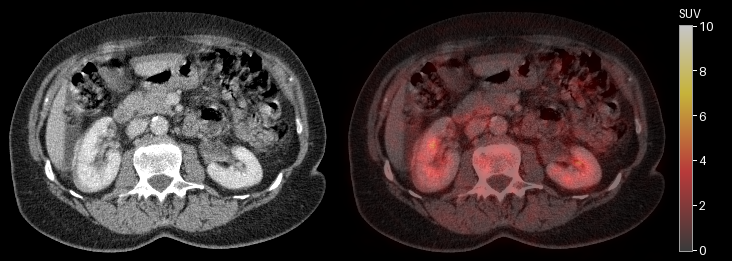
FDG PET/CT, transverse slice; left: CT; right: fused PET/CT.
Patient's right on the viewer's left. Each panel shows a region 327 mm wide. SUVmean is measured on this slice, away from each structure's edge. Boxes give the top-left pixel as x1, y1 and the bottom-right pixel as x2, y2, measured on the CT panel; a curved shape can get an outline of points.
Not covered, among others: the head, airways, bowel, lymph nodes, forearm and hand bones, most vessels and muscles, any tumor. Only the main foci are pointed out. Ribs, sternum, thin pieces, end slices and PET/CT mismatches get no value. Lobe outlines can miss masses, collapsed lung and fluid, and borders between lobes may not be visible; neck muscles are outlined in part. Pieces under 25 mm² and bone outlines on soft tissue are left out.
Abdomen.
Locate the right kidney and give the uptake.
At x1=73 y1=118 x2=120 y2=189; SUVmean 2.5.
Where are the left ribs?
At x1=296 y1=118 x2=302 y2=133 and x1=269 y1=174 x2=282 y2=189.
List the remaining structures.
Stomach: x1=149 y1=60 x2=206 y2=86; SUVmean 0.8
Left deep back muscles: x1=170 y1=192 x2=231 y2=228; SUVmean 0.8
Left psoas: x1=184 y1=147 x2=203 y2=180; SUVmean 1.0
Liver: x1=45 y1=81 x2=72 y2=171 and x1=130 y1=52 x2=183 y2=76 and x1=70 y1=101 x2=81 y2=113 and x1=98 y1=55 x2=109 y2=62
Inferior vena cava: x1=127 y1=118 x2=148 y2=134; SUVmean 1.6
Gallbladder: x1=106 y1=70 x2=126 y2=91
Right ribs: x1=45 y1=160 x2=52 y2=179 and x1=70 y1=190 x2=81 y2=197
Aorta: x1=150 y1=117 x2=168 y2=134; SUVmean 1.6
Pancreas: x1=136 y1=86 x2=171 y2=113; SUVmean 1.1
Left kidney: x1=207 y1=146 x2=262 y2=188; SUVmean 2.5
Right deep back muscles: x1=90 y1=198 x2=158 y2=231; SUVmean 0.9
Vertebra: x1=129 y1=144 x2=203 y2=199; SUVmean 2.3
Right psoas: x1=118 y1=154 x2=134 y2=186; SUVmean 1.0
Increased uptake in or close to the right kidney lies at x1=90 y1=141 x2=96 y2=148; peak SUV 4.8 in this picture.